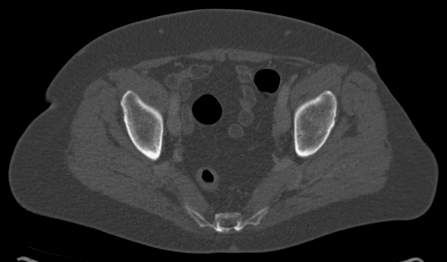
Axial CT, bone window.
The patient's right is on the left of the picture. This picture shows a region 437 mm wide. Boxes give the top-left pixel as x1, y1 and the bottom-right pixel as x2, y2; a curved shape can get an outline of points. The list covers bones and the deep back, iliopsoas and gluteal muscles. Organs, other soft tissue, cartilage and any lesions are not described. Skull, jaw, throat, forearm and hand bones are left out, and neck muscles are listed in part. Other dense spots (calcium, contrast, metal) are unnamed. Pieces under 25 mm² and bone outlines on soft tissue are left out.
Pelvis.
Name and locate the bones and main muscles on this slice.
| Structure | Location |
|---|---|
| left iliac bone and acetabulum | x1=294 y1=90 x2=336 y2=157 |
| right iliac bone | x1=120 y1=90 x2=162 y2=160 |
| sacrum | outline 185,205 192,207 209,224 219,213 239,213 243,219 248,219 262,208 267,207 267,212 256,224 246,223 239,230 229,224 230,229 219,232 210,226 200,226 |
| left gluteus maximus | outline 385,156 384,175 381,183 373,189 320,204 278,223 266,221 269,211 320,179 350,165 |
| right gluteus maximus | outline 74,153 103,170 158,191 178,205 192,223 188,227 177,226 152,210 126,203 83,183 69,161 |
| left gluteus medius | x1=308 y1=88 x2=385 y2=177 |
| right gluteus medius | outline 86,96 96,99 98,120 108,140 145,168 147,178 137,177 119,167 97,166 74,150 72,127 80,102 |
| left gluteus minimus | outline 345,88 350,90 352,121 344,135 332,147 325,149 342,115 342,93 |
| right gluteus minimus | outline 106,90 113,94 119,126 136,153 117,143 102,118 100,99 |
| left iliopsoas muscle | x1=291 y1=67 x2=339 y2=104 |
| right iliopsoas muscle | x1=117 y1=71 x2=167 y2=110 |